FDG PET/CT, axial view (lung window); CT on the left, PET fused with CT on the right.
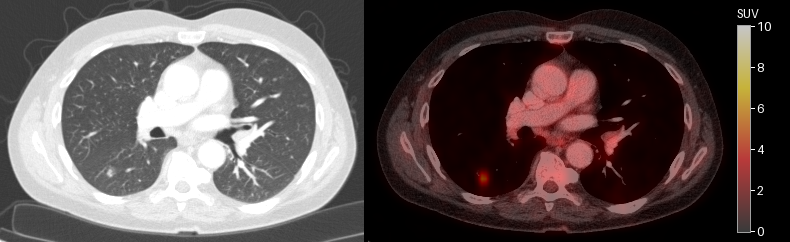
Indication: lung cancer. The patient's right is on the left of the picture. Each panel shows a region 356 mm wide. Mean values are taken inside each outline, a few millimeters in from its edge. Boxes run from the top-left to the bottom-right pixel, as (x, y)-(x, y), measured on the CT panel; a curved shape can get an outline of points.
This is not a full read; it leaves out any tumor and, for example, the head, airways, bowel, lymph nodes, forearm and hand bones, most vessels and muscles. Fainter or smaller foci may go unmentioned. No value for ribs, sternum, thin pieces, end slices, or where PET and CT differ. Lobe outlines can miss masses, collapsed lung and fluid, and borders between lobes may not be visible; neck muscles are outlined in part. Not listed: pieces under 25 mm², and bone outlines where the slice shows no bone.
Chest.
Left lower lobe, (212, 146)-(294, 202), SUVmean about 0.8. The right lower lobe is at (77, 134)-(176, 196), SUVmean about 0.7. Left upper lobe, (198, 41)-(314, 173), SUVmean about 0.5. Right upper lobe (61, 41)-(193, 168): SUVmean about 0.4. The aorta is at (166, 65)-(197, 94) and (198, 141)-(224, 167), SUVmean about 2.3. The pulmonary artery is at outline (208, 69) (220, 69) (227, 74) (227, 90) (222, 96) (177, 124) (143, 125) (141, 118) (148, 112) (194, 97) (200, 88) (201, 75) and (240, 138)-(250, 150), SUVmean about 2.4. Left deep back muscles (186, 202)-(225, 219): SUVmean about 0.8. Right deep back muscles (135, 198)-(176, 217): SUVmean about 0.9. Left scapula at (314, 148)-(338, 178). The right scapula is at (32, 132)-(61, 179). Sternum: (178, 31)-(204, 42). Vertebrae (parts of two levels), (151, 152)-(213, 204) and (177, 203)-(184, 210), SUVmean about 2.5. Right ribs: (92, 45)-(110, 54) and (60, 71)-(76, 87) and (52, 103)-(60, 127) and (58, 146)-(76, 177) and (95, 194)-(124, 204). Left ribs: (254, 40)-(277, 51) and (297, 63)-(314, 82) and (315, 105)-(322, 128) and (298, 152)-(316, 182) and (202, 177)-(208, 183) and (241, 198)-(277, 213).
Focal uptake in the right lung field, in or next to the right lower lobe, at (112, 173)-(119, 182): peak SUV 5.2 in this picture.